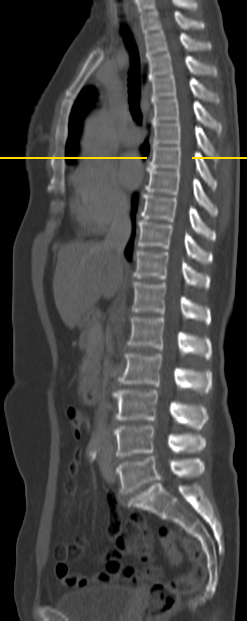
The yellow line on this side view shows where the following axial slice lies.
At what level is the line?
The slice is at T7.
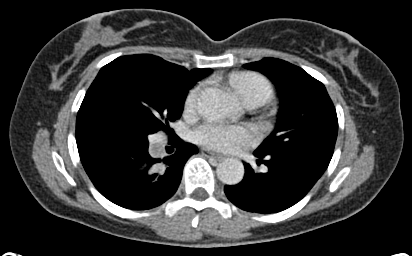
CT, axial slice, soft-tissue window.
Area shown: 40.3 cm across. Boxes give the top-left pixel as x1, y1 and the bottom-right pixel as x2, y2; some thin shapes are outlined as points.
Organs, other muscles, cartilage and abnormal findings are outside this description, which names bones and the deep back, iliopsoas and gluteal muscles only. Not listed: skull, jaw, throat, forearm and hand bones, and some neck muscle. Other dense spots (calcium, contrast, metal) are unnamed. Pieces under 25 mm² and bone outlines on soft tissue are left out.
On this slice:
- Part of T6: x1=192 y1=216 x2=197 y2=226
- T7 vertebra: x1=186 y1=159 x2=212 y2=195 and x1=166 y1=197 x2=231 y2=218
- Sternum: x1=196 y1=54 x2=231 y2=67
- Left scapula: x1=330 y1=168 x2=349 y2=190
- Right scapula: x1=52 y1=152 x2=73 y2=184
- Left deep back muscles: x1=201 y1=211 x2=245 y2=233
- Right deep back muscles: x1=155 y1=208 x2=192 y2=233
- Right ribs: x1=98 y1=53 x2=120 y2=67 and x1=72 y1=90 x2=83 y2=112 and x1=69 y1=136 x2=78 y2=166 and outline 92,190 118,207 148,215 116,215 96,200
- Left ribs: x1=303 y1=67 x2=326 y2=83 and x1=337 y1=107 x2=343 y2=129 and x1=329 y1=151 x2=339 y2=175 and outline 304,197 308,197 305,204 282,220 264,221 252,218 271,216 288,210 302,201